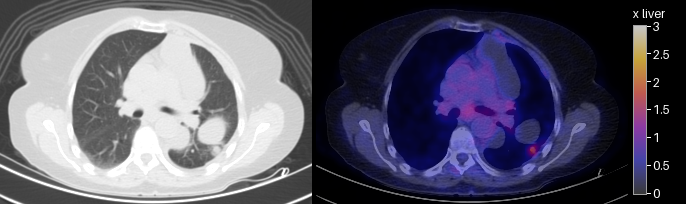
18F-FDG PET/CT, axial view (lung window); left: CT; right: fused PET/CT.
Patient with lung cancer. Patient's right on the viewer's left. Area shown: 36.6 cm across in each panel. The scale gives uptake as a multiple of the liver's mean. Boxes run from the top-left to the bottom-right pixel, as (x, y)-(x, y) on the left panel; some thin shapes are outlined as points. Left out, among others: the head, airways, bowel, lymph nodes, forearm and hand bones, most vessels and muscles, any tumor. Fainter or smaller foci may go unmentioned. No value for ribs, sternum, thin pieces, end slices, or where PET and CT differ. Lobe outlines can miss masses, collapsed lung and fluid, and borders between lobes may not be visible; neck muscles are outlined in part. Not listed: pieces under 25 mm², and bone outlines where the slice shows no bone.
Thoracic level.
Structures:
Left lower lobe: (170, 130)-(209, 168); mean uptake 0.4 times the liver's
Right lower lobe: (80, 118)-(140, 169); mean uptake 0.3 times the liver's
Left upper lobe: (191, 43)-(237, 145); mean uptake 0.3 times the liver's
Right upper lobe: (72, 29)-(166, 144); mean uptake 0.2 times the liver's
Aorta: (155, 115)-(187, 146) and (131, 63)-(155, 82); mean uptake 0.7 times the liver's
Pulmonary artery: (140, 71)-(183, 108); mean uptake 0.7 times the liver's
Left deep back muscles: (149, 169)-(173, 183)
Right deep back muscles: (123, 167)-(142, 181)
Left scapula: (222, 123)-(268, 170)
Right scapula: (44, 120)-(79, 169)
Sternum: (140, 22)-(164, 31)
Vertebrae (parts of two levels): (135, 129)-(158, 153) and (134, 151)-(142, 165) and (149, 156)-(157, 165) and (140, 166)-(152, 173)
Right ribs: (68, 84)-(74, 105) and (68, 124)-(72, 138) and (72, 146)-(79, 157) and (108, 150)-(134, 175) and (84, 164)-(93, 174)
Left ribs: (233, 81)-(241, 99) and (238, 119)-(243, 134) and (226, 144)-(234, 156) and (157, 150)-(181, 174) and (206, 164)-(217, 174)
Focal uptake in the chest, left of the midline, next to the left upper lobe, at (214, 147)-(218, 153): peak uptake 1.7 times the liver's mean.